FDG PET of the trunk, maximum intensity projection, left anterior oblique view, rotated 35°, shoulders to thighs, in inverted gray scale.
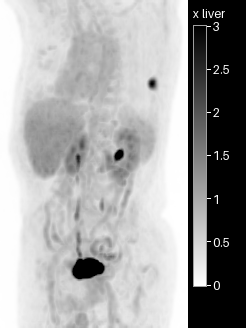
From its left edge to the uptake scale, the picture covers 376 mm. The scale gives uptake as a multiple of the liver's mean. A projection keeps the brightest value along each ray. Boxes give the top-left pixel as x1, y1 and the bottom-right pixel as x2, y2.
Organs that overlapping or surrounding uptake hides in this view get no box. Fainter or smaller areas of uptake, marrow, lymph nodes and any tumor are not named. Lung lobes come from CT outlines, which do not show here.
Visible uptake, head to foot:
Heart: x1=50 y1=62 x2=102 y2=105; peak uptake 1.2 times the liver's mean
Liver: x1=22 y1=97 x2=94 y2=180; projected value about 1.1 x the liver's mean
Spleen: x1=111 y1=107 x2=157 y2=165; projected value about 0.8 x the liver's mean
Left kidney: x1=110 y1=127 x2=143 y2=178; peak over 3 x liver, where the scale ends
Right kidney: x1=60 y1=132 x2=92 y2=180; peak uptake 2.6 times the liver's mean
Urinary bladder: x1=69 y1=257 x2=107 y2=280; peak over 3 x liver, where the scale ends
A focus of increased uptake lies in the left lung field, in or next to the left lower lobe, at x1=147 y1=77 x2=157 y2=90; peak over 3 x liver, where the scale ends.